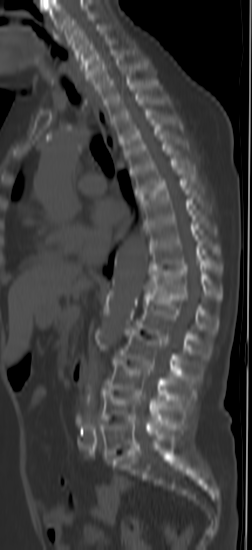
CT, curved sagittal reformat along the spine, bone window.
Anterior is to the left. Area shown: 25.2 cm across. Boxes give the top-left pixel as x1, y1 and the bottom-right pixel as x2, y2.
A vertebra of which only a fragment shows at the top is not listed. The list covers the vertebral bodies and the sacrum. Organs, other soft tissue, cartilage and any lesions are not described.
[{"structure": "C2", "location": "x1=46 y1=0 x2=68 y2=29 (only partly shown)"}, {"structure": "C3", "location": "x1=66 y1=24 x2=79 y2=36"}, {"structure": "C4", "location": "x1=73 y1=35 x2=87 y2=51"}, {"structure": "C5", "location": "x1=81 y1=48 x2=95 y2=59"}, {"structure": "C6", "location": "x1=84 y1=59 x2=101 y2=74"}, {"structure": "C7", "location": "x1=91 y1=70 x2=107 y2=86"}, {"structure": "T1", "location": "x1=101 y1=85 x2=117 y2=100"}, {"structure": "T2", "location": "x1=109 y1=104 x2=126 y2=116"}, {"structure": "T3", "location": "x1=115 y1=120 x2=136 y2=139"}, {"structure": "T4", "location": "x1=122 y1=135 x2=143 y2=154"}, {"structure": "T5", "location": "x1=129 y1=150 x2=150 y2=169"}, {"structure": "T6", "location": "x1=136 y1=169 x2=161 y2=189"}, {"structure": "T7", "location": "x1=138 y1=185 x2=168 y2=204"}, {"structure": "T8", "location": "x1=145 y1=205 x2=174 y2=224"}, {"structure": "T9", "location": "x1=150 y1=225 x2=178 y2=244"}, {"structure": "T10", "location": "x1=152 y1=245 x2=183 y2=269"}, {"structure": "T11", "location": "x1=150 y1=270 x2=185 y2=294"}, {"structure": "T12", "location": "x1=148 y1=290 x2=182 y2=309"}, {"structure": "L1", "location": "x1=138 y1=310 x2=174 y2=341"}, {"structure": "L2", "location": "x1=124 y1=330 x2=160 y2=364"}, {"structure": "L3", "location": "x1=109 y1=363 x2=146 y2=391"}, {"structure": "L4", "location": "x1=104 y1=395 x2=135 y2=419"}, {"structure": "L5", "location": "x1=102 y1=424 x2=135 y2=454"}, {"structure": "sacrum and coccyx", "location": "x1=113 y1=440 x2=218 y2=539"}]